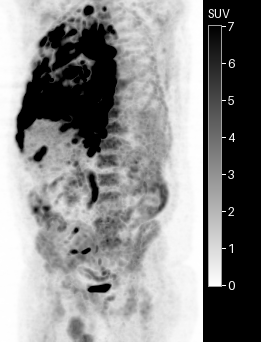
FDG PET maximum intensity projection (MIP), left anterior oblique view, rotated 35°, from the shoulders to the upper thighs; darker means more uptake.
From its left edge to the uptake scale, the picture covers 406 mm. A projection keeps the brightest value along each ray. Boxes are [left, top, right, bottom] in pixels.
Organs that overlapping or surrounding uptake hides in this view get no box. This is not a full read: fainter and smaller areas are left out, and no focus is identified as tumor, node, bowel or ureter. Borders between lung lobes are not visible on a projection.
[{"structure": "spleen", "location": "[127, 109, 170, 164]", "uptake": "projected value about SUV 2.7"}, {"structure": "left kidney", "location": "[119, 146, 157, 200]", "uptake": "peak SUV 5.2 in this picture"}, {"structure": "right kidney", "location": "[57, 158, 90, 210]", "uptake": "peak SUV 5.3 in this picture"}, {"structure": "urinary bladder", "location": "[76, 269, 113, 294]", "uptake": "peak above SUV 7, the top of the scale"}]
An area of increased uptake lies at the levels from the chest down to the abdomen, covering [14, 4, 124, 158]; peak above SUV 7, the top of the scale. There is a focus of increased uptake in the region below the hip bones, left of the midline (peak SUV 4.9 in this picture), at [82, 334, 88, 341]. Focal uptake in the region below the hip bones, near the midline, at [71, 322, 81, 335]: peak SUV 4.4 in this picture.
Further increased uptake at [86, 170, 99, 209], [149, 181, 168, 213], [31, 199, 53, 221], [68, 247, 91, 254], [120, 211, 131, 222] and [130, 166, 138, 173] (highest among them: peak above SUV 7, the top of the scale) lies outside the named organs, though on this projection it may overlap them.